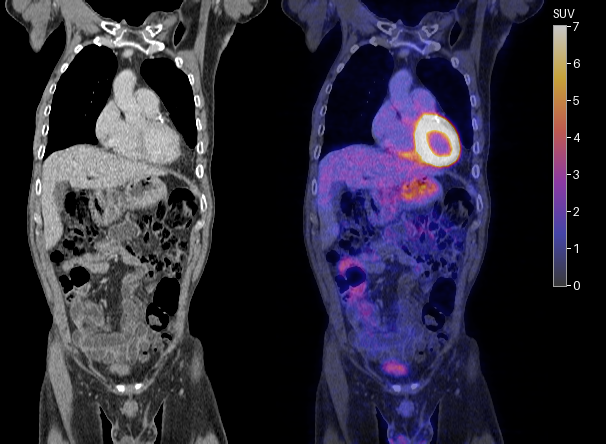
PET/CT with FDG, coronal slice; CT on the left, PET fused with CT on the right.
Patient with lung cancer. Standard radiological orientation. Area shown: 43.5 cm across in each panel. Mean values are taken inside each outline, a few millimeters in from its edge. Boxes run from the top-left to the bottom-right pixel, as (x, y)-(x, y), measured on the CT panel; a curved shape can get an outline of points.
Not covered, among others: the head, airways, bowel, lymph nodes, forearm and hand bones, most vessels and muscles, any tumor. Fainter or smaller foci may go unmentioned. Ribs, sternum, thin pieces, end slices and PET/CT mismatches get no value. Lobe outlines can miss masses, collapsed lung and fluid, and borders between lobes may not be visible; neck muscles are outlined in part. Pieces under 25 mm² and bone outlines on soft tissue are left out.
The plane lies in the front part of the trunk.
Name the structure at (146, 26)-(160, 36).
Left clavicle.
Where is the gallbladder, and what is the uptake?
At (53, 180)-(67, 211); SUVmean about 1.4.
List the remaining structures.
Right upper lobe: (52, 45)-(116, 106); SUVmean about 0.3
Left ribs: (176, 58)-(182, 66) and (188, 75)-(193, 83) and (194, 96)-(199, 106) and (196, 120)-(201, 128) and (197, 142)-(203, 153) and (196, 165)-(203, 177) and (200, 195)-(205, 209)
Right middle lobe: (48, 103)-(104, 143); SUVmean about 0.3
Right clavicle: (101, 22)-(119, 35); SUVmean about 0.6
Left upper lobe: (141, 58)-(196, 147); SUVmean about 0.4
Left pubic bone near the pubic tubercle: (134, 384)-(142, 389)
Right ventricle: (112, 126)-(142, 158); SUVmean about 2.6
Right pubic bone near the pubic tubercle: (116, 384)-(123, 391)
Left ventricle: (147, 127)-(176, 160) and (138, 122)-(142, 126); SUVmean about 3.9
Right ribs: (94, 37)-(98, 44) and (75, 45)-(81, 51) and (61, 64)-(67, 72) and (49, 84)-(55, 93) and (45, 107)-(49, 115) and (42, 126)-(47, 134) and (38, 144)-(44, 156) and (36, 178)-(39, 192)
Main pulmonary artery: (134, 88)-(157, 117); SUVmean about 1.9
Sternum: (114, 30)-(150, 51)
Right lower lobe: (43, 141)-(74, 156)
Portal and splenic vein: (89, 172)-(96, 175)
Liver: outline (75, 144) (88, 144) (109, 154) (126, 157) (132, 161) (164, 170) (164, 173) (145, 173) (140, 177) (133, 177) (111, 188) (72, 186) (69, 181) (64, 179) (56, 181) (53, 184) (52, 196) (53, 203) (56, 204) (56, 211) (60, 217) (62, 231) (58, 241) (53, 246) (46, 248) (45, 238) (43, 237) (42, 202) (40, 201) (40, 195) (42, 194) (42, 163) (47, 155) (52, 152) (65, 150); SUVmean about 1.9
Right atrium: (94, 101)-(125, 145); SUVmean about 1.7
Pancreas: (126, 212)-(129, 216)
Urinary bladder: (111, 362)-(128, 374); peak SUV 3.7 in this picture
Aorta: (113, 69)-(140, 125); SUVmean about 1.7
Myocardium: (134, 116)-(181, 164); over SUV 7, where the scale ends
Stomach: (89, 174)-(166, 224); SUVmean about 2.8